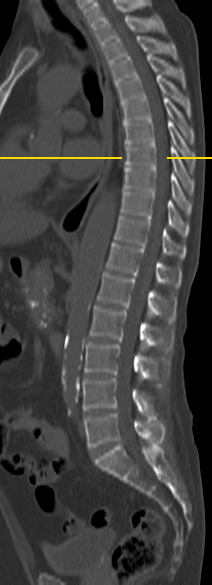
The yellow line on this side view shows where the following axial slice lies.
The slice is at T8.
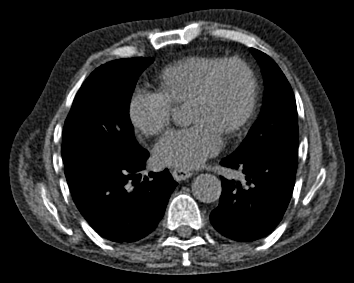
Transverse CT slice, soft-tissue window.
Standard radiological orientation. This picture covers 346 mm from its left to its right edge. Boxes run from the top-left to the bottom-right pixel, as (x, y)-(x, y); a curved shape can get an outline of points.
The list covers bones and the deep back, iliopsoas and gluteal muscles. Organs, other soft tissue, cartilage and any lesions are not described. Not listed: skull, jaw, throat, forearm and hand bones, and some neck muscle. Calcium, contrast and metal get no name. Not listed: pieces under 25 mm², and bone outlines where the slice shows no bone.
The part of T7 is at (183, 253)-(188, 264). T8 vertebra: (168, 194)-(201, 229) and (162, 237)-(205, 249). Left 4th rib: (257, 45)-(267, 53). The left 5th rib is at (296, 93)-(304, 118). The left 6th rib is at (299, 139)-(307, 161). Left 7th rib: (293, 179)-(301, 206). Left 8th rib: (256, 225)-(284, 249). Right 4th rib: (66, 76)-(84, 107). Right 5th rib at (54, 125)-(61, 142). The right 6th rib is at (54, 154)-(61, 172). Right 7th rib: (60, 180)-(68, 203). The right 8th rib is at (82, 222)-(113, 249). Sternum: (151, 30)-(188, 48). Left scapula: (303, 169)-(324, 203). The right scapula is at (42, 190)-(71, 233). Left deep back muscles at (192, 248)-(231, 263). Right deep back muscles: (145, 248)-(179, 264).